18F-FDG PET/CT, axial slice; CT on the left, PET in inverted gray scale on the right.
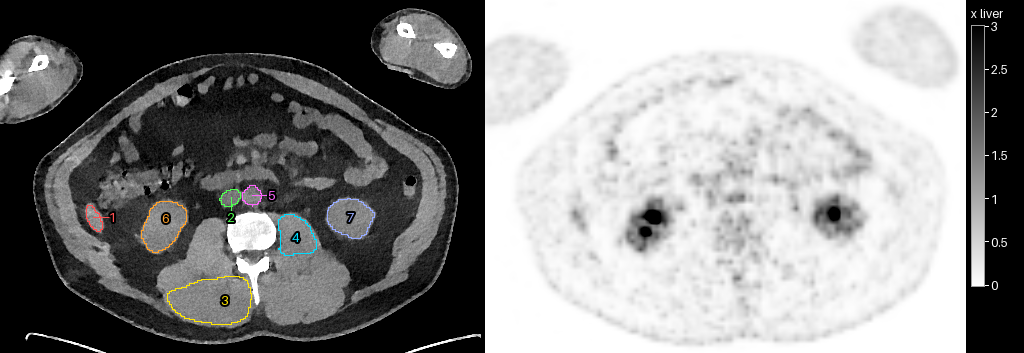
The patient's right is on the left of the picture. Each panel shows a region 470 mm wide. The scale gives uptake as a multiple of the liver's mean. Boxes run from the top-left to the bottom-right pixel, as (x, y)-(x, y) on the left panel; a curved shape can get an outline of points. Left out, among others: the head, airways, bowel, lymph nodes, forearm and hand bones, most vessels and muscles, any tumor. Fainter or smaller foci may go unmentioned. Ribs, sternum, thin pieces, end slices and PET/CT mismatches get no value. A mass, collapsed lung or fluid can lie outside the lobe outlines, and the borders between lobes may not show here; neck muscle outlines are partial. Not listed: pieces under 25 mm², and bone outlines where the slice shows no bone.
Abdominal level.
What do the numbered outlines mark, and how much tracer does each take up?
1: liver
2: inferior vena cava, mean uptake 0.8 times the liver's
3: right deep back muscles, mean uptake 0.2 times the liver's
4: left psoas, mean uptake 0.1 times the liver's
5: aorta, mean uptake 1.2 times the liver's
6: right kidney, mean uptake 2.6 times the liver's
7: left kidney, mean uptake 2.1 times the liver's
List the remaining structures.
Left deep back muscles: (261, 267)-(339, 321); mean uptake 0.2 times the liver's
Right psoas: (189, 219)-(225, 264); mean uptake 0.2 times the liver's
Vertebra: (226, 215)-(275, 252) and outline (262, 259) (268, 259) (268, 269) (258, 273) (258, 304) (255, 304) (252, 282) (248, 275) (239, 272) (236, 262) (241, 261) (254, 267); mean uptake 0.7 times the liver's
On PET there is increased uptake at (331, 209)-(338, 219) and (340, 205)-(355, 223), in or next to the left kidney (brightest of these: peak over 3 x liver, where the scale ends). Increased uptake in or close to the right kidney lies at (153, 226)-(167, 240) and (154, 206)-(180, 224); brightest of these: peak over 3 x liver, where the scale ends.